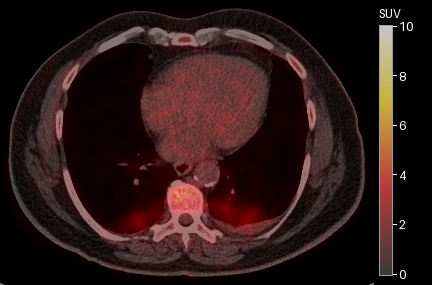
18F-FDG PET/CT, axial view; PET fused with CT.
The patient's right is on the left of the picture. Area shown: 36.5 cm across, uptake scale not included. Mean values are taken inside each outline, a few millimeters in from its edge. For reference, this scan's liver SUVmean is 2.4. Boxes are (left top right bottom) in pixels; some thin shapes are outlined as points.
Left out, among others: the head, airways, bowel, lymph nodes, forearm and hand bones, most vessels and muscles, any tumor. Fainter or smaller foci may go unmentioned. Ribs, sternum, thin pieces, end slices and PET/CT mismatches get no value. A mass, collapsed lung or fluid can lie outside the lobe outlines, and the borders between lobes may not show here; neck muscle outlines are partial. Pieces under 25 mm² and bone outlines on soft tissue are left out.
Thoracic level.
Lower lobe of the left lung, (207 130 305 232), mean SUV 0.7 outside the foci, well below the liver. The lower lobe of the right lung is at (67 135 175 232), mean SUV 0.7, well below the liver. The middle lobe of the right lung is at (63 44 149 154), mean SUV 0.3, well below the liver. Upper lobe of the left lung (247 56 307 143): mean SUV 0.4, well below the liver. The heart muscle is at outline 236,61 251,62 265,73 268,98 262,117 251,132 237,143 221,146 216,141 239,130 255,109 261,87 258,75 246,67 232,70 214,95 196,106 191,114 189,105 215,73, mean SUV 1.4, below the liver. Left atrium (160 119 215 160): mean SUV 1.6, below the liver. Right atrium, (140 82 186 134), mean SUV 1.6, below the liver. The left ventricle is at (190 68 260 140), mean SUV 1.7, below the liver. Right ventricle (166 53 239 107): mean SUV 1.5, below the liver. Aorta (193 161 220 186): mean SUV 1.6, below the liver. Left paraspinal muscles, (190 236 229 258), mean SUV 1.0. Right paraspinal muscles (138 235 180 257): mean SUV 0.9. Sternum: (170 33 198 45). Vertebrae (parts of two levels) (153 182 214 241) and (183 235 188 246): mean SUV 3.4. Right ribs at (99 39 114 52) and (63 65 77 89) and (56 111 62 140) and outline 66,170 75,195 89,217 106,232 129,238 128,240 104,237 87,223 67,189 64,178. The left ribs are at (257 36 272 49) and (287 55 305 78) and (307 101 314 129) and outline 307,155 309,159 308,172 296,203 282,223 268,237 256,238 265,235 276,227 289,211 297,197 301,175 303,174 304,159.
There is a focus of increased uptake in the lower lobe of the left lung (SUV up to 3.5 here), at (241 214 252 224). Focal uptake in the lower lobe of the left lung, at (223 207 229 213): SUV up to 3.4 here.